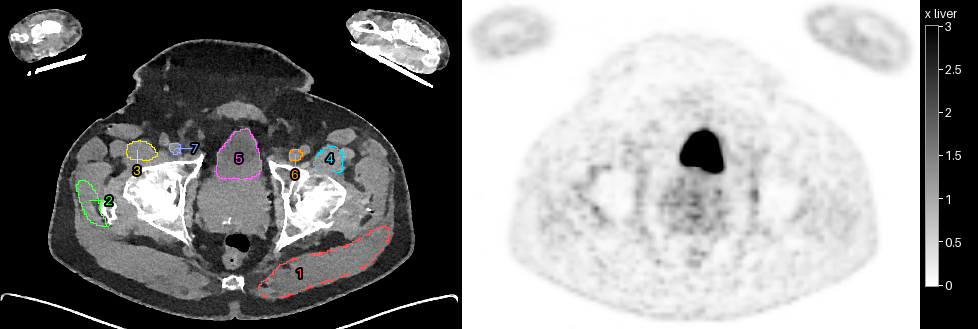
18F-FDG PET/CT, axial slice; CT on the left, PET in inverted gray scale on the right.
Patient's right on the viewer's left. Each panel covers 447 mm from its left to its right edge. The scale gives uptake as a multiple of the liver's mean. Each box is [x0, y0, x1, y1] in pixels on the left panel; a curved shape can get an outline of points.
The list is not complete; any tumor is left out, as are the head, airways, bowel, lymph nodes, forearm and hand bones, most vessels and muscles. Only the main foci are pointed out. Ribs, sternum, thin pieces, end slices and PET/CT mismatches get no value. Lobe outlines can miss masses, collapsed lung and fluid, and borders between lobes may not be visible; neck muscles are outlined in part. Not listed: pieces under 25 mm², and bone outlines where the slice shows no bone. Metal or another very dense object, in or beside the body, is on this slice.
The slice passes through the pelvis.
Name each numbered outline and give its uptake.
1: left gluteus maximus, mean uptake 0.3 times the liver's
2: right gluteus medius, mean uptake 0.5 times the liver's
3: right iliopsoas, mean uptake 0.3 times the liver's
4: left iliopsoas, mean uptake 0.3 times the liver's
5: urinary bladder, peak above 3 times the liver's mean, the top of the scale
6: left femoral vein
7: right femoral vein
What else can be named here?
Left femoral artery: [301, 144, 311, 154]
Right femoral artery: [159, 135, 169, 145]
Right gluteus maximus: [81, 224, 206, 297]; mean uptake 0.3 times the liver's
Left gluteus medius: [350, 223, 369, 236]
Left hip bone around the acetabulum: outline 268,160 306,169 309,176 302,184 293,186 290,204 303,214 332,223 278,251 276,243 282,233 285,208 282,185 271,173; mean uptake 0.5 times the liver's
Right hip bone around the acetabulum: outline 199,156 204,156 200,168 184,189 183,217 190,238 187,245 148,224 139,215 163,211 173,198 171,180 158,165 184,162; mean uptake 0.6 times the liver's
Sacrum: [222, 275, 244, 288]
Left femur: [296, 174, 347, 221]; mean uptake 0.1 times the liver's
Right femur: [101, 165, 175, 224]; mean uptake 0.2 times the liver's